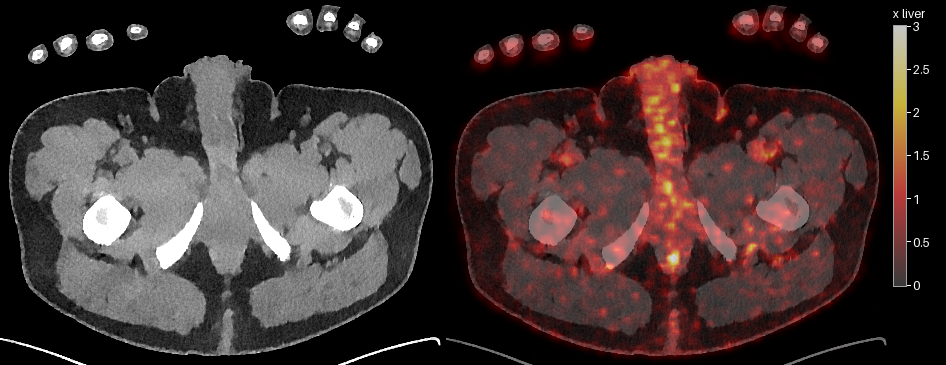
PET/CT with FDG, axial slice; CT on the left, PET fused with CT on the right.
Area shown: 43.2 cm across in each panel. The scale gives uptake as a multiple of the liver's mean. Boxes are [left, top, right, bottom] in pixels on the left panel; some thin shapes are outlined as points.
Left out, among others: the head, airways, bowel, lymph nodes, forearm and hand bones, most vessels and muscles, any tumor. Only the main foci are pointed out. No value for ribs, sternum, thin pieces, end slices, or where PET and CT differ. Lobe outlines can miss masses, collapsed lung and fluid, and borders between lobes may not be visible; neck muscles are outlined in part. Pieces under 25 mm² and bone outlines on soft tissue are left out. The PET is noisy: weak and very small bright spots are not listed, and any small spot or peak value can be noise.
The slice passes through the pelvis.
Left gluteus maximus [255, 240, 384, 323]: mean uptake 0.2 times the liver's. Right gluteus maximus [60, 250, 202, 330]: mean uptake 0.2 times the liver's. Left inferior pubic (ischiopubic) ramus and ischium, outline 252,203 288,243 288,253 283,258 262,238 253,218, mean uptake 0.5 times the liver's. Right inferior pubic (ischiopubic) ramus and ischium, outline 199,203 200,218 188,245 171,265 163,267 156,251 186,227, mean uptake 0.6 times the liver's. The left femur is at [312, 185, 363, 230], mean uptake 0.5 times the liver's. Right femur [83, 194, 132, 244]: mean uptake 0.5 times the liver's.
There is also increased uptake at [222, 253, 231, 264] (peak above 3 times the liver's mean, the top of the scale), outside the named organs.